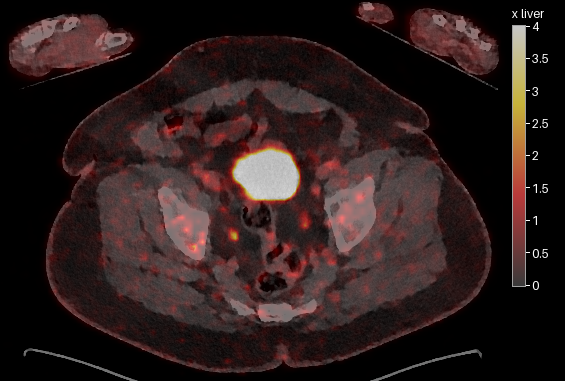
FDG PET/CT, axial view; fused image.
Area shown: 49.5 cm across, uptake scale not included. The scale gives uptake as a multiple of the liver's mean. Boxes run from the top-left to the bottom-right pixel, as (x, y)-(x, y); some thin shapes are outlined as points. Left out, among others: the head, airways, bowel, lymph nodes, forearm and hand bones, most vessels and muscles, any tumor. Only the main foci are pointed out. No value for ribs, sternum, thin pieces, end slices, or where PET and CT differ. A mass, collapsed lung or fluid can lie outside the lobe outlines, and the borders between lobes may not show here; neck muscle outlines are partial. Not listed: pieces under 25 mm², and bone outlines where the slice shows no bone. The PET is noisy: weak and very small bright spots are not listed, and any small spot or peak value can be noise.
The slice passes through the pelvis.
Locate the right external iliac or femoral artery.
At (193, 164)-(203, 177).
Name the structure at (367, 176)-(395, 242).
Left gluteus minimus, mean uptake 0.3 times the liver's.
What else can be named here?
Left external iliac or femoral artery: (329, 158)-(340, 169)
Right external iliac or femoral vein: (202, 170)-(218, 189); mean uptake 1.0 times the liver's
Left ilium and acetabulum: (323, 178)-(376, 251); mean uptake 0.4 times the liver's
Right gluteus maximus: (105, 263)-(231, 329); mean uptake 0.2 times the liver's
Right iliopsoas: (152, 167)-(208, 209); mean uptake 0.2 times the liver's
Left gluteus maximus: (316, 247)-(443, 325); mean uptake 0.2 times the liver's
Left iliopsoas: (327, 150)-(383, 189); mean uptake 0.3 times the liver's
Right ilium: (157, 188)-(209, 260); mean uptake 0.5 times the liver's
Urinary bladder: (234, 140)-(298, 197); peak over 4 x liver, where the scale ends
Left gluteus medius: (358, 169)-(435, 266); mean uptake 0.2 times the liver's
Right gluteus medius: (99, 186)-(158, 268); mean uptake 0.3 times the liver's
Sacrum: (231, 301)-(315, 322); mean uptake 0.3 times the liver's
Right gluteus minimus: outline (139, 187) (151, 190) (158, 222) (178, 254) (162, 251) (145, 229) (136, 200); mean uptake 0.2 times the liver's
Left external iliac or femoral vein: (316, 163)-(331, 180)